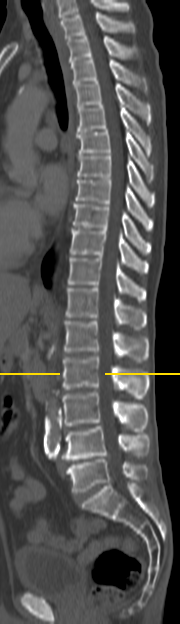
The yellow line on this side view shows where the following axial slice lies.
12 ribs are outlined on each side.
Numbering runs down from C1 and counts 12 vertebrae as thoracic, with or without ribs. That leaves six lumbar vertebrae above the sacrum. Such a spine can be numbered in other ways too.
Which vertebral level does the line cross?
The line runs through the body of L3.
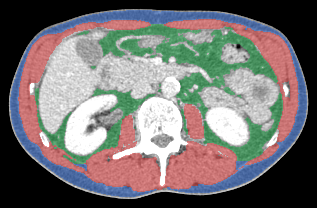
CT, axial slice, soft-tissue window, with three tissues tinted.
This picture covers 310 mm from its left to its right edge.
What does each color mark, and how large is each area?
Red: skeletal muscle, 116 cm²
Green: visceral fat, 76 cm²
Blue: subcutaneous fat, 58 cm²